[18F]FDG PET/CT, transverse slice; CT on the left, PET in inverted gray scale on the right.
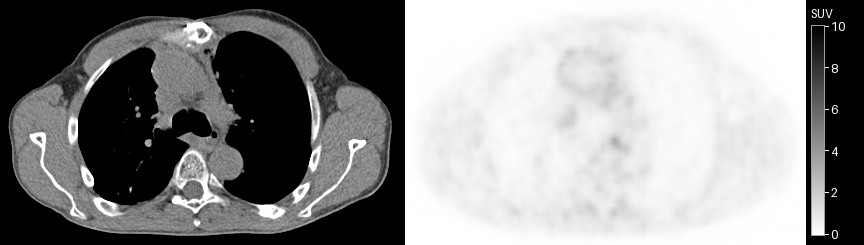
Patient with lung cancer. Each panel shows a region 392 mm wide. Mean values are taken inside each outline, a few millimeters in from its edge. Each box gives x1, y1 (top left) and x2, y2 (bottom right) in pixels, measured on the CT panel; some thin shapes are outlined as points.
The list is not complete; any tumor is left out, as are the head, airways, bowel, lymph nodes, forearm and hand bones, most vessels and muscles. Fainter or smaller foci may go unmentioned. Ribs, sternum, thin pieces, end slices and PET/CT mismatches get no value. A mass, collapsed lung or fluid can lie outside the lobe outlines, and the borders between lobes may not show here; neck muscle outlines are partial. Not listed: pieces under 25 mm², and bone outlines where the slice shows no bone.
The slice passes through the chest.
[{"structure": "left lower lobe", "location": "x1=225 y1=154 x2=305 y2=202", "uptake": "SUVmean 0.4"}, {"structure": "right lower lobe", "location": "outline 183,143 187,147 174,163 167,184 156,195 145,199 154,187 163,166 and x1=125 y1=200 x2=137 y2=204"}, {"structure": "left upper lobe", "location": "x1=215 y1=32 x2=310 y2=168", "uptake": "SUVmean 0.3"}, {"structure": "right upper lobe", "location": "x1=78 y1=49 x2=182 y2=204", "uptake": "SUVmean 0.4"}, {"structure": "aorta", "location": "x1=157 y1=54 x2=197 y2=90 and x1=209 y1=143 x2=242 y2=179", "uptake": "SUVmean 0.9"}, {"structure": "pulmonary artery", "location": "x1=211 y1=109 x2=227 y2=119"}, {"structure": "left deep back muscles", "location": "x1=201 y1=205 x2=237 y2=225", "uptake": "SUVmean 1.3"}, {"structure": "right deep back muscles", "location": "x1=152 y1=206 x2=191 y2=225", "uptake": "SUVmean 1.1"}, {"structure": "left scapula", "location": "outline 353,139 365,142 354,152 347,172 333,189 311,207 309,215 302,215 301,212 332,187 344,173 350,158 349,142"}, {"structure": "right scapula", "location": "outline 36,132 41,132 45,136 43,152 45,168 58,185 71,196 82,216 71,213 72,204 69,197 56,187 41,166 41,149 30,138 30,135"}, {"structure": "sternum", "location": "x1=185 y1=24 x2=211 y2=48"}, {"structure": "vertebrae (parts of two levels)", "location": "outline 189,151 197,152 204,160 208,190 224,197 228,205 225,207 220,202 209,201 194,211 172,202 174,197 199,200 205,195 203,185 196,179 189,179 180,188 175,184 181,157 and x1=194 y1=219 x2=199 y2=225", "uptake": "SUVmean 1.0"}, {"structure": "right ribs", "location": "x1=86 y1=62 x2=108 y2=90 and x1=69 y1=119 x2=77 y2=142 and x1=81 y1=168 x2=93 y2=185 and x1=95 y1=199 x2=120 y2=215"}, {"structure": "left ribs", "location": "x1=308 y1=87 x2=318 y2=137 and x1=309 y1=148 x2=318 y2=170 and x1=211 y1=176 x2=217 y2=185 and x1=294 y1=184 x2=308 y2=201 and x1=256 y1=205 x2=283 y2=217"}]
There is a focus of increased uptake in the chest, left of the midline, next to the aorta (peak SUV 3.2 in this picture), at x1=207 y1=137 x2=214 y2=146.